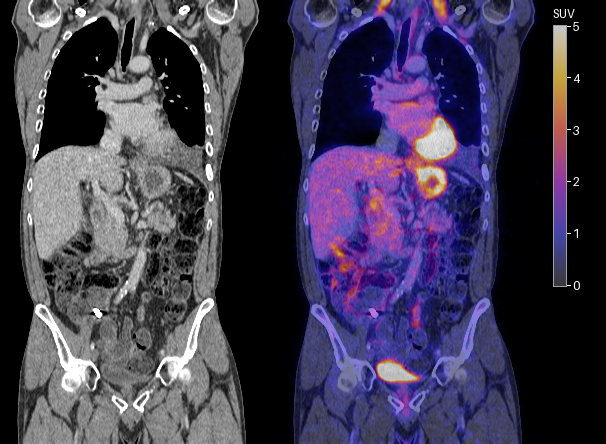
PET/CT with FDG, coronal view; CT on the left, PET fused with CT on the right.
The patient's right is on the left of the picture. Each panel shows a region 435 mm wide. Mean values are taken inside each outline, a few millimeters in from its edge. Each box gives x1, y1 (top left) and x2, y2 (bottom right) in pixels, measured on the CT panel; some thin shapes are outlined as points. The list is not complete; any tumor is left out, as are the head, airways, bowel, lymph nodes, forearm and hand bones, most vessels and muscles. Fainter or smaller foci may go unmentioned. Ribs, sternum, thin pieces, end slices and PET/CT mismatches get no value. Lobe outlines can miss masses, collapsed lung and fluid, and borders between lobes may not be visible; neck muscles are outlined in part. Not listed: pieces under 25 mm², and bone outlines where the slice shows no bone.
The plane lies in the middle of the trunk.
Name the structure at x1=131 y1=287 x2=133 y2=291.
Left common iliac artery.
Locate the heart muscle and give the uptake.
At x1=142 y1=124 x2=174 y2=153; above the display maximum of SUV 5.
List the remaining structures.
Left humerus: x1=206 y1=0 x2=236 y2=23; mean SUV 0.3
Right common iliac artery: x1=115 y1=285 x2=128 y2=302
Stomach with its contents: x1=136 y1=165 x2=170 y2=198; mean SUV 4.2, well above the liver
Left femur: x1=178 y1=367 x2=190 y2=379
Upper lobe of the left lung: x1=147 y1=28 x2=203 y2=145; mean SUV 0.5, well below the liver
Pulmonary artery: x1=103 y1=77 x2=149 y2=98; mean SUV 1.7, similar to the liver
Left atrium: x1=111 y1=103 x2=156 y2=138; mean SUV 2.1, similar to the liver
Right external iliac or femoral vein: x1=90 y1=348 x2=97 y2=361
Right atrium: x1=106 y1=129 x2=119 y2=140
Right iliopsoas muscle: x1=54 y1=318 x2=88 y2=359 and x1=54 y1=395 x2=72 y2=415; mean SUV 0.6
IVC: x1=100 y1=133 x2=121 y2=154; mean SUV 0.8, below the liver
Bladder: x1=100 y1=362 x2=149 y2=385; peak above the display maximum of SUV 5
Left ventricle: x1=150 y1=129 x2=158 y2=138
Left external iliac or femoral artery: x1=159 y1=348 x2=164 y2=355
Right gluteus medius: x1=24 y1=328 x2=41 y2=376; mean SUV 0.5
Right iliac bone, acetabulum and superior pubic ramus: outline 38,303 45,305 72,357 76,360 86,360 87,362 89,360 93,363 99,375 98,385 94,389 89,389 81,381 79,383 75,375 65,370 62,366 53,333 48,324 35,312; mean SUV 0.8
Right ribs: x1=83 y1=19 x2=95 y2=25 and x1=63 y1=32 x2=71 y2=40 and x1=52 y1=51 x2=58 y2=59 and x1=45 y1=71 x2=50 y2=80 and x1=39 y1=90 x2=45 y2=98 and x1=38 y1=107 x2=44 y2=113 and x1=36 y1=120 x2=41 y2=132 and x1=33 y1=144 x2=38 y2=156 and x1=28 y1=178 x2=31 y2=190 and x1=28 y1=214 x2=30 y2=224
Right gluteus minimus: x1=39 y1=320 x2=53 y2=366; mean SUV 0.5
Right pubis: x1=112 y1=395 x2=126 y2=411; mean SUV 1.2
Left external iliac or femoral vein: x1=157 y1=354 x2=163 y2=359
Left pubis: x1=133 y1=390 x2=152 y2=411; mean SUV 0.8
Upper lobe of the right lung: x1=45 y1=19 x2=116 y2=104; mean SUV 0.3, well below the liver
Middle lobe of the right lung: x1=42 y1=94 x2=104 y2=130; mean SUV 0.4, well below the liver
Liver: x1=32 y1=146 x2=126 y2=258; mean SUV 1.9
Left iliopsoas muscle: x1=166 y1=307 x2=196 y2=355 and x1=186 y1=375 x2=206 y2=404; mean SUV 0.6
Aorta: x1=126 y1=247 x2=145 y2=286 and x1=128 y1=56 x2=149 y2=72; mean SUV 1.4, below the liver
Lower lobe of the right lung: x1=36 y1=120 x2=104 y2=158; mean SUV 0.2, well below the liver
Spleen: x1=176 y1=172 x2=190 y2=181
Left iliac bone, acetabulum and superior pubic ramus: outline 206,298 211,298 213,304 199,320 198,331 196,332 196,347 191,357 181,363 176,376 170,383 165,385 155,379 157,367 166,356 182,358 185,355 188,335 197,317 197,309; mean SUV 0.9
Portal or splenic vein: outline 94,176 97,178 100,190 104,191 108,198 113,200 121,210 123,220 117,220 106,209 104,202 94,196 92,182 90,181 90,178 and x1=141 y1=206 x2=152 y2=216 and x1=158 y1=202 x2=162 y2=207; mean SUV 1.8, similar to the liver
Left gluteus medius: x1=205 y1=317 x2=223 y2=355; mean SUV 0.4
Left gluteus minimus: x1=199 y1=318 x2=214 y2=364; mean SUV 0.4
Right clavicle: x1=76 y1=7 x2=84 y2=16
Right humerus: x1=28 y1=0 x2=60 y2=27; mean SUV 0.3
Pancreas: x1=96 y1=212 x2=126 y2=248 and x1=147 y1=208 x2=174 y2=231; mean SUV 2.0, similar to the liver
Left clavicle: x1=179 y1=6 x2=188 y2=14
Right external iliac artery: x1=89 y1=343 x2=93 y2=349
Right femur: x1=61 y1=371 x2=80 y2=392; mean SUV 0.5
Left ribs: x1=167 y1=26 x2=179 y2=38 and x1=189 y1=45 x2=196 y2=53 and x1=200 y1=64 x2=205 y2=74 and x1=204 y1=84 x2=208 y2=93 and x1=204 y1=103 x2=209 y2=113 and x1=206 y1=126 x2=211 y2=136 and x1=205 y1=142 x2=212 y2=154 and x1=206 y1=167 x2=212 y2=179 and x1=209 y1=191 x2=212 y2=201 and x1=207 y1=219 x2=210 y2=229
On PET there is increased uptake at x1=101 y1=362 x2=139 y2=381, in or next to the bladder (peak above the display maximum of SUV 5).
Focal uptake in the lower neck, right of the midline, at x1=101 y1=0 x2=115 y2=12: SUV up to 4.4 here. There is a focus of increased uptake in the lower neck, left of the midline (SUV up to 4.2 here), at x1=156 y1=0 x2=170 y2=16.